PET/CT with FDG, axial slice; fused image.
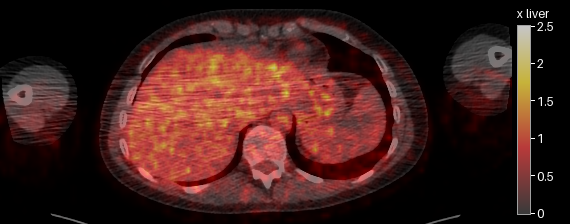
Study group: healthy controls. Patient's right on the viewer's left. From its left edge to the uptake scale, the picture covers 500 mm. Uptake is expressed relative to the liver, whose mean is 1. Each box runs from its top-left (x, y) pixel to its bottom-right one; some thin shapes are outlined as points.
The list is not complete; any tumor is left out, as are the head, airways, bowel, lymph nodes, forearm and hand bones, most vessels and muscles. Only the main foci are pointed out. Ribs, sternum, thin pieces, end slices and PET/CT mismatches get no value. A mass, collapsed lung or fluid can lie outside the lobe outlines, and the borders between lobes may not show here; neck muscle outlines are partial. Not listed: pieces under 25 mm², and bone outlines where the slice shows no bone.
Lower chest and upper abdomen.
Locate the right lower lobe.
Outline (247, 126) (241, 140) (237, 164) (228, 173) (203, 184) (184, 184) (212, 177) (226, 168) (238, 147) (239, 132) and (143, 48) to (169, 79).
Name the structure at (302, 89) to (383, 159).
Spleen, mean uptake 0.6 times the liver's.
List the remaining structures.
Right humerus: (8, 84) to (32, 104); mean uptake 0.2 times the liver's
Right deep back muscles: (206, 178) to (262, 202); mean uptake 0.4 times the liver's
Right ribs: (140, 52) to (154, 69) and (127, 87) to (136, 102) and (120, 110) to (125, 126) and (120, 138) to (128, 156) and (138, 167) to (154, 180) and (183, 184) to (207, 193)
Aorta: (270, 108) to (292, 130); mean uptake 1.0 times the liver's
Right middle lobe: (169, 34) to (214, 47)
Left deep back muscles: (272, 178) to (331, 202); mean uptake 0.3 times the liver's
Right ventricle: (291, 44) to (310, 60)
Left upper lobe: (318, 33) to (350, 56)
Left ribs: (374, 57) to (387, 71) and (386, 81) to (394, 96) and (394, 106) to (399, 122) and (388, 138) to (396, 156) and (298, 170) to (322, 182) and (352, 171) to (373, 182)
Left humerus: (488, 46) to (511, 66); mean uptake 0.0 times the liver's
Left lower lobe: outline (351, 46) (374, 59) (380, 69) (392, 108) (390, 144) (386, 153) (358, 176) (346, 179) (316, 176) (299, 167) (288, 150) (287, 139) (293, 130) (293, 116) (297, 117) (295, 138) (298, 148) (315, 162) (340, 162) (369, 151) (384, 134) (384, 103) (368, 80) (350, 73) (328, 73) (333, 57); mean uptake 0.3 times the liver's
Liver: (127, 42) to (306, 179); here 1.0 times the whole liver's mean
Vertebra: (243, 126) to (287, 188); mean uptake 0.8 times the liver's
Stomach: (296, 76) to (343, 131); mean uptake 0.9 times the liver's